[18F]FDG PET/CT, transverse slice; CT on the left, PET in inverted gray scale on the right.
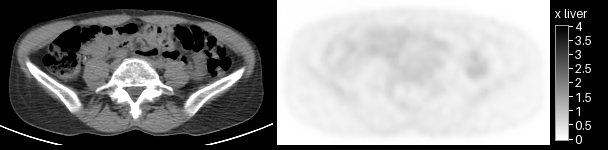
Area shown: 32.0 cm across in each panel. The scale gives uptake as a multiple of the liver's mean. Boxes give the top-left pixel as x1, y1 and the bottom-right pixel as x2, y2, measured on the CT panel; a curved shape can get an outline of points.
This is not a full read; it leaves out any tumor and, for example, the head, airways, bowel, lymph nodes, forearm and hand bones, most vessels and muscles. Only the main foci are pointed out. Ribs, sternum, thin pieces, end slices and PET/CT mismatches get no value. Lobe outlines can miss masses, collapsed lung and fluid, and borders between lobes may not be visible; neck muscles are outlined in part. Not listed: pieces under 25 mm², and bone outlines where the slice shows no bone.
Lower abdomen, at the iliac crests.
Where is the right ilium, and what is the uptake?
Outline 28,62 73,92 80,104 79,109 70,111 58,95 33,75 28,68; mean uptake 0.6 times the liver's.
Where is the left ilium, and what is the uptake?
Outline 241,69 238,79 209,97 193,114 186,111 185,104 193,94; mean uptake 0.5 times the liver's.
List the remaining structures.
Right deep back muscles: x1=80 y1=101 x2=130 y2=130; mean uptake 0.3 times the liver's
Left psoas: x1=163 y1=61 x2=187 y2=85; mean uptake 0.3 times the liver's
Left iliac artery: x1=157 y1=59 x2=162 y2=67
Vertebrae (parts of two levels): x1=97 y1=60 x2=172 y2=108 and x1=119 y1=97 x2=124 y2=101 and x1=131 y1=108 x2=139 y2=117; mean uptake 0.7 times the liver's
Right gluteus medius: x1=42 y1=86 x2=56 y2=97
Right psoas: x1=83 y1=58 x2=109 y2=86; mean uptake 0.3 times the liver's
Right iliac vein: x1=111 y1=59 x2=119 y2=68
Left deep back muscles: x1=141 y1=104 x2=183 y2=130; mean uptake 0.3 times the liver's
Right iliac artery: x1=116 y1=50 x2=125 y2=57
Left iliac vein: x1=144 y1=59 x2=159 y2=68